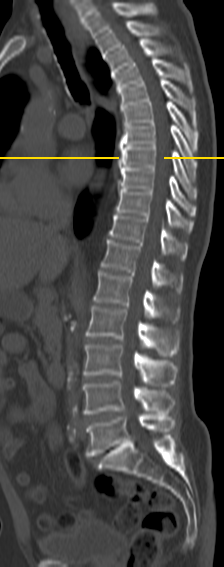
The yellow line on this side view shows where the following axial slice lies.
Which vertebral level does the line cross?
The slice is at T8.
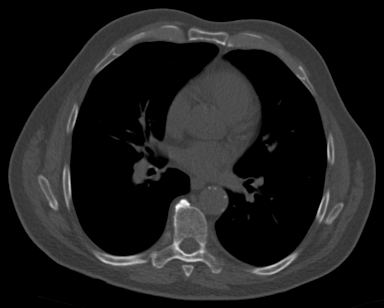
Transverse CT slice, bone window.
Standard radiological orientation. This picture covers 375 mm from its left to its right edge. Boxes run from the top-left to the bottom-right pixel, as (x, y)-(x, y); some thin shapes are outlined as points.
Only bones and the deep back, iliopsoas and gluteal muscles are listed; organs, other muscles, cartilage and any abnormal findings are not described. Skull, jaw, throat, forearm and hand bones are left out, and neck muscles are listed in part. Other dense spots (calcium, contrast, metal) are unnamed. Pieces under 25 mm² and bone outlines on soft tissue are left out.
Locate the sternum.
At (187, 28)-(227, 44).
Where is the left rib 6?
At (326, 135)-(333, 165).
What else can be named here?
Right rib 6: (66, 104)-(76, 133)
Right rib 8: (96, 250)-(157, 265) and (165, 234)-(169, 242)
Right rib 7: (63, 166)-(70, 210)
Left paraspinal muscles: (194, 266)-(239, 285)
Right paraspinal muscles: (140, 261)-(181, 280)
Left rib 5: (294, 66)-(315, 94)
Right scapula: (38, 176)-(57, 209)
Part of T7: (182, 264)-(193, 274)
Left rib 8: outline (293, 254) (296, 254) (295, 257) (275, 273) (257, 274) (248, 271) (256, 267) (272, 266)
Left rib 7: (316, 190)-(329, 225)
Left scapula: (326, 204)-(342, 223)
Right rib 5: (94, 46)-(119, 73)
T8: outline (188, 204) (204, 215) (207, 226) (204, 248) (221, 263) (218, 273) (213, 273) (201, 260) (174, 257) (162, 266) (153, 263) (156, 254) (174, 242) (176, 216)